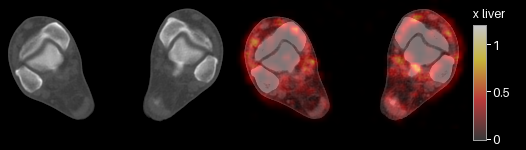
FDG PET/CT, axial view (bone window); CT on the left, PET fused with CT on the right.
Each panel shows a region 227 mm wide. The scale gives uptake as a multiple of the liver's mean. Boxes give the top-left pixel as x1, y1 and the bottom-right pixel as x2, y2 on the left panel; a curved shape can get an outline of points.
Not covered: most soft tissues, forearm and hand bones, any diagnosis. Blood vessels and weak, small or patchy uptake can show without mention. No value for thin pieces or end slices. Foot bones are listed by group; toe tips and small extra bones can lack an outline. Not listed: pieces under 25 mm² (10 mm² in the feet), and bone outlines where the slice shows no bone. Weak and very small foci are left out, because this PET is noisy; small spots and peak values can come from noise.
The slice passes through the ankles or feet.
[{"structure": "left fibula", "location": "x1=193 y1=54 x2=217 y2=82", "uptake": "mean uptake 0.2 times the liver's"}, {"structure": "right fibula", "location": "x1=16 y1=65 x2=42 y2=92", "uptake": "mean uptake 0.1 times the liver's"}, {"structure": "left tibia", "location": "x1=160 y1=18 x2=212 y2=53", "uptake": "mean uptake 0.2 times the liver's"}, {"structure": "right tibia", "location": "x1=19 y1=22 x2=69 y2=63", "uptake": "mean uptake 0.2 times the liver's"}, {"structure": "left tarsal bones", "location": "x1=167 y1=34 x2=206 y2=75 and x1=153 y1=99 x2=161 y2=108", "uptake": "mean uptake 0.1 times the liver's"}, {"structure": "right tarsal bones", "location": "x1=25 y1=40 x2=63 y2=77", "uptake": "mean uptake 0.1 times the liver's"}]